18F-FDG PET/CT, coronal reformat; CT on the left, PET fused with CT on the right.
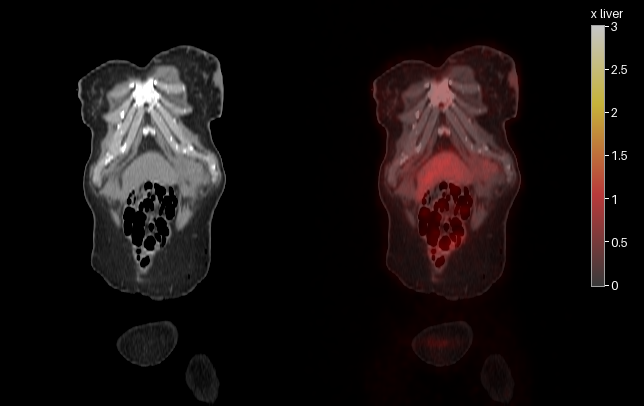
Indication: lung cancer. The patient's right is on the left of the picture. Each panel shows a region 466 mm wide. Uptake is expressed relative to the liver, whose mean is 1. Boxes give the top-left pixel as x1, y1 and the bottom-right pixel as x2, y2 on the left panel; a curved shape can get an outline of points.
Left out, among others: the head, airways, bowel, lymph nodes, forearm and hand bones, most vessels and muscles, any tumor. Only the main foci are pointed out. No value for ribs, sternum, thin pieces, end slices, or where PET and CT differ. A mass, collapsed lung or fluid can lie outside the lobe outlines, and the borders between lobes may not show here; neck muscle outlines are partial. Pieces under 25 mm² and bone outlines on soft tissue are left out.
The plane lies in the front part of the trunk.
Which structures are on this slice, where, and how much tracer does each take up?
The liver is at x1=120 y1=150 x2=203 y2=199, mean uptake on this slice 0.9 times the whole liver's mean. Sternum at x1=133 y1=78 x2=157 y2=108.